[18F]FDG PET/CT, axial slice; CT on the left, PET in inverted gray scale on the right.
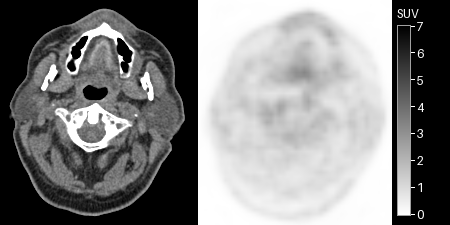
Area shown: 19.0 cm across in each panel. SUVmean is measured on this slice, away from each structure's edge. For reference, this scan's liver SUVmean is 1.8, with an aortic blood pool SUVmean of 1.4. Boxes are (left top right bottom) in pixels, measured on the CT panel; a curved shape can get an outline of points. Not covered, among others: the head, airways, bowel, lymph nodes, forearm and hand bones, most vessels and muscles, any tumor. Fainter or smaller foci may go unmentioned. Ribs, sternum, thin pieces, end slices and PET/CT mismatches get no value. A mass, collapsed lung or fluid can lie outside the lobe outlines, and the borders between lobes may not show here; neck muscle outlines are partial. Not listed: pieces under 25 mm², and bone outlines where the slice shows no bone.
Level of the upper cervical spine.
Outlined structures:
- Cervical vertebrae (parts of two levels): outline 94,104 131,124 112,135 107,146 86,150 72,140 68,125 55,110 64,108 71,113 and (88 110 97 123); SUVmean 1.7
Focal uptake at the level of the upper neck, near the midline, in front of the spine, at (91 65 114 80): peak SUV 3.3 in this picture.